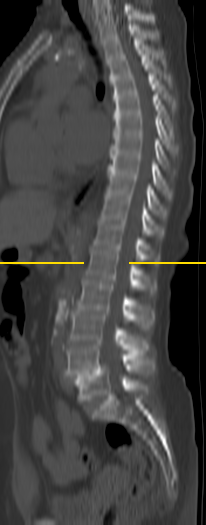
Sagittal CT along the spine; the yellow line, broken over the vertebra, marks the level of the next picture.
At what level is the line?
The line crosses the L1 vertebral body.
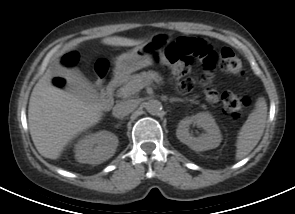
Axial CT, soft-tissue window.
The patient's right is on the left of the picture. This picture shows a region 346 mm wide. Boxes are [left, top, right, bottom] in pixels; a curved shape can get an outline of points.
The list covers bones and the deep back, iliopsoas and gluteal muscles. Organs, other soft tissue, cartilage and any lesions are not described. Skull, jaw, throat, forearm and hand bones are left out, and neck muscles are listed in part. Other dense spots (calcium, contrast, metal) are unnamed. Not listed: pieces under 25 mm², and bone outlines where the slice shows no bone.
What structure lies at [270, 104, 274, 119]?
Left rib 10.
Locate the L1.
At [124, 117, 171, 163].
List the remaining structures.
Right rib 10: [22, 110, 26, 129]
Left rib 12: [186, 163, 198, 169]
Right paraspinal muscles: [89, 164, 144, 190]
Left paraspinal muscles: [156, 159, 215, 188]
Left rib 11: [233, 159, 247, 168]
Part of T12: [146, 168, 153, 177] and [138, 156, 146, 162] and [153, 156, 159, 159]
Right rib 12: [104, 166, 115, 171]
Right rib 11: [58, 170, 75, 177]